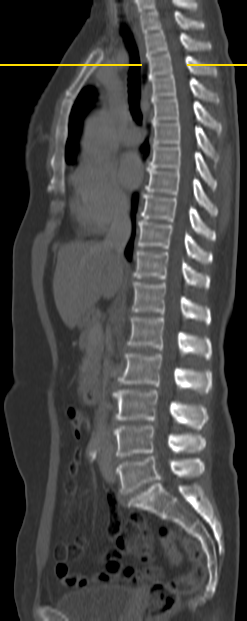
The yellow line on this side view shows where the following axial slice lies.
The slice is at T3.
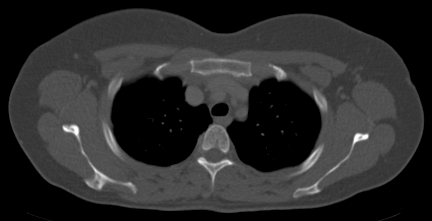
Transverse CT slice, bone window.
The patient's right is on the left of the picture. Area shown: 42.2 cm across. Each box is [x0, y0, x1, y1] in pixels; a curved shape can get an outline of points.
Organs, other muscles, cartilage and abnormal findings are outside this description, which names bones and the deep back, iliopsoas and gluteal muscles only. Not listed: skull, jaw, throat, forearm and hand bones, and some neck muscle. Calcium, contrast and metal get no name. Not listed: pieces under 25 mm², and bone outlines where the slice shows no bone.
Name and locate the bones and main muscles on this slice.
Structures:
- T3 vertebra: [202, 124, 229, 153] and [197, 158, 233, 182]
- Sternum: [190, 58, 251, 76]
- Left scapula: outline 357,132 367,133 367,139 357,142 349,156 320,181 319,190 295,196 297,188 311,185 347,155
- Right scapula: outline 71,123 78,126 82,147 90,161 109,177 131,182 137,189 135,193 118,183 107,182 101,189 96,189 85,182 92,175 92,169 76,138 62,128 63,124
- Left deep back muscles: [217, 169, 247, 193]
- Right deep back muscles: [177, 166, 209, 190]
- Right ribs: [108, 78, 121, 99] and [103, 123, 122, 159]
- Left ribs: [314, 90, 326, 111] and [291, 146, 323, 174]